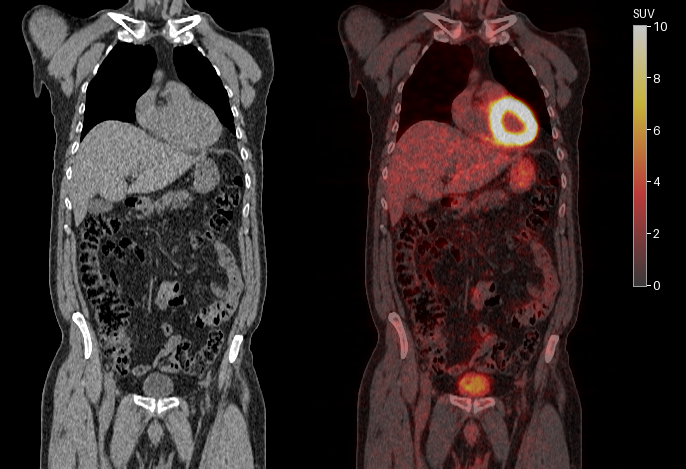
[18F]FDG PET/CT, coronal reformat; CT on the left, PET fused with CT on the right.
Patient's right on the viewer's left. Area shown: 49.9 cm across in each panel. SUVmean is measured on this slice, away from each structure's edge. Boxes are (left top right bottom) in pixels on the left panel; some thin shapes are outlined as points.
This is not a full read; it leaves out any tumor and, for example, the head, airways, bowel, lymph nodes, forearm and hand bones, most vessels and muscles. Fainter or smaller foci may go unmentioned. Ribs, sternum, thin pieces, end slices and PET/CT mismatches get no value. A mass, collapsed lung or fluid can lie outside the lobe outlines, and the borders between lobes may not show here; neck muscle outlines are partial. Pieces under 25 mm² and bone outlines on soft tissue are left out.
The plane lies in the front part of the trunk.
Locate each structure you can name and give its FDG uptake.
Bladder, (143 373 172 397), SUV up to 6.4 here. The gallbladder is at (87 199 111 215), mean SUV 1.3. The liver is at (71 120 203 226), mean SUV 2.1. Middle lobe of the right lung, (82 94 140 134), mean SUV 0.6. Upper lobe of the left lung (173 47 234 132): mean SUV 0.4. Upper lobe of the right lung (87 43 156 95): mean SUV 0.5. Pancreas (143 189 190 215): mean SUV 1.3. Stomach with its contents, (193 158 218 192) and (138 197 150 207), mean SUV 3.3. Heart muscle, outline 190,101 201,101 208,105 220,122 221,132 217,142 206,149 195,149 186,145 177,130 176,118 178,111 185,103, above the display maximum of SUV 10. Right atrium (135 90 156 128): mean SUV 1.8. Left ventricle (186 107 215 143): mean SUV 6.5. Right ventricle (151 86 192 149): mean SUV 3.1. Aorta at (155 73 159 78). Left femoral artery at (206 394 208 404). Right external iliac or femoral artery at outline 108,371 111,371 111,378 109,379 109,384 107,385 105,392 105,408 102,412 101,403 104,397 104,381. Right external iliac or femoral vein (106 381 114 410): mean SUV 1.1. Portal or splenic vein at (131 173 137 177). Pulmonary artery at (167 83 184 89). Right gluteus medius: (66 349 74 365). The right gluteus minimus is at (75 330 81 369). The left iliopsoas muscle is at (219 351 229 387), mean SUV 0.6. Right iliopsoas muscle, (86 345 103 400), mean SUV 0.9. The left pubis is at (157 398 178 412), mean SUV 1.9. The left iliac bone is at (229 336 241 361), mean SUV 1.6. Right iliac bone, (72 311 91 357), mean SUV 1.7. Right pubis (134 396 154 412): mean SUV 1.9. Left clavicle, (168 15 199 37), mean SUV 1.7. Right clavicle (109 13 144 37): mean SUV 1.5. Right ribs: (118 28 131 42) and (106 47 111 55) and (94 66 98 74) and (82 83 87 91) and (80 103 84 113) and (76 122 81 132) and (72 143 76 153) and (66 169 70 177) and (65 199 70 209). The left ribs are at (175 32 192 44) and (197 47 203 55) and (214 68 218 76) and (224 86 231 97) and (232 107 236 115) and (235 128 240 138) and (241 148 246 160) and (246 174 249 187) and (243 204 248 215).